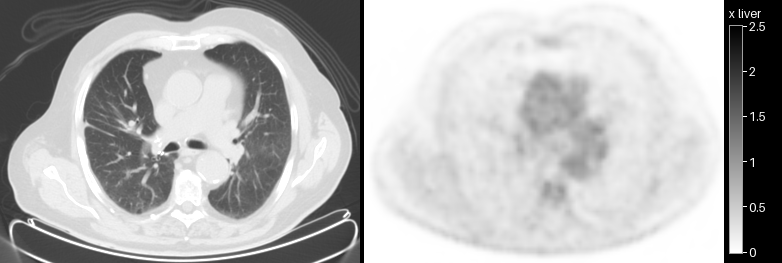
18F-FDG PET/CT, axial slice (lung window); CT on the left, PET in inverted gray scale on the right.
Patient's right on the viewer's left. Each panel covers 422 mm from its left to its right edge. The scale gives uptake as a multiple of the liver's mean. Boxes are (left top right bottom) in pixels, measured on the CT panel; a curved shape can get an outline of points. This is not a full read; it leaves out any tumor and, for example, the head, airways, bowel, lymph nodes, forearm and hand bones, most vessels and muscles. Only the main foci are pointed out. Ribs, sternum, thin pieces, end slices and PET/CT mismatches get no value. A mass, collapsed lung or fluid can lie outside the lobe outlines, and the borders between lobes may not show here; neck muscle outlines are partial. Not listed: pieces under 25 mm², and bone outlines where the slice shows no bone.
Chest.
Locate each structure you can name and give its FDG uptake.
Left lower lobe (207 158 283 220): mean uptake 0.3 times the liver's. Right lower lobe (85 130 177 214): mean uptake 0.3 times the liver's. The right middle lobe is at (100 98 141 144). Left upper lobe (204 41 291 166): mean uptake 0.2 times the liver's. Right upper lobe (83 49 160 144): mean uptake 0.2 times the liver's. Aorta (165 73 200 106) and (196 151 228 182): mean uptake 0.9 times the liver's. Pulmonary artery, (165 76 239 156), mean uptake 0.8 times the liver's. Left deep back muscles, (192 221 221 237), mean uptake 0.3 times the liver's. The right deep back muscles are at (149 220 183 237), mean uptake 0.4 times the liver's. Left scapula: outline 323,138 325,139 325,146 322,153 315,160 306,175 293,185 293,182 312,165 315,148. The right scapula is at outline 51,166 55,168 68,194 79,204 91,208 96,216 88,209 74,202 67,195 63,185 58,180 45,174 44,170. The sternum is at (169 35 199 49). The vertebra is at (175 171 200 205) and (171 210 206 226), mean uptake 0.8 times the liver's. Right ribs: outline 88,77 89,82 83,99 81,114 76,122 78,98 and (78 140 88 171) and (85 171 101 201) and (144 206 171 222). Left ribs: (267 52 286 77) and (291 107 297 132) and outline 289,162 292,163 287,181 276,200 278,186.